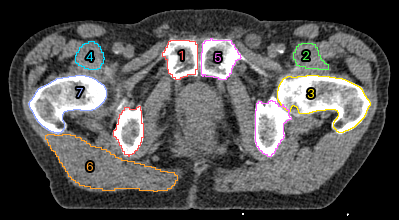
Axial CT, soft-tissue window.
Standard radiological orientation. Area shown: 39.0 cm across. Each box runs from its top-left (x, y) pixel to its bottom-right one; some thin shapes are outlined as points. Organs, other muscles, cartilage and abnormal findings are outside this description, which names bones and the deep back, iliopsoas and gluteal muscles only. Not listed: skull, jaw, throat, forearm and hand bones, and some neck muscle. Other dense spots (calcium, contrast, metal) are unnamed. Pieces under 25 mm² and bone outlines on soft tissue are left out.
The slice passes through the pelvis.
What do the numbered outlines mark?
1: right hip bone
2: left iliopsoas
3: left femur
4: right iliopsoas
5: left hip bone
6: right gluteus maximus
7: right femur
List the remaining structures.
Left gluteus maximus: (216, 135) to (354, 191)